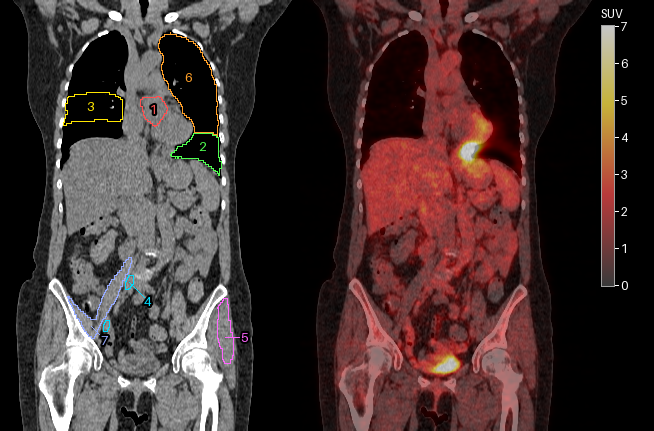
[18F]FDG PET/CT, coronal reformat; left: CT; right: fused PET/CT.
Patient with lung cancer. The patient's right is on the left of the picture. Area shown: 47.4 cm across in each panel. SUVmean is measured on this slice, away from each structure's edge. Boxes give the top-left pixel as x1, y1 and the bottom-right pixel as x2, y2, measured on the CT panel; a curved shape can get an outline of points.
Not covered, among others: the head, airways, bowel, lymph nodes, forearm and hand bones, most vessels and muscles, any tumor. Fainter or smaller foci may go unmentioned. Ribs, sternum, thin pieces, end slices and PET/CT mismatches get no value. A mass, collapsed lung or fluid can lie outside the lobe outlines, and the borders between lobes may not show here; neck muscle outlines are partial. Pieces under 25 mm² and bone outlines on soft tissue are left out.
The plane lies in the middle of the trunk.
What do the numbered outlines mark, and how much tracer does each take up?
1: left atrium, SUVmean 1.7
2: left lower lobe, SUVmean 1.0
3: right middle lobe, SUVmean 0.4
4: right iliac or femoral vein, SUVmean 1.6
5: left gluteus medius, SUVmean 1.2
6: left upper lobe, SUVmean 0.4
7: right iliopsoas, SUVmean 0.9
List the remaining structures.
Urinary bladder: x1=121 y1=356 x2=159 y2=374; peak above SUV 7, the top of the scale
Liver: x1=62 y1=137 x2=152 y2=233; SUVmean 2.3
Right lower lobe: x1=60 y1=120 x2=120 y2=164; SUVmean 0.3
Right upper lobe: x1=68 y1=32 x2=127 y2=95; SUVmean 0.4
Pancreas: x1=170 y1=191 x2=195 y2=209 and x1=128 y1=210 x2=145 y2=233; SUVmean 2.0
Spleen: x1=189 y1=161 x2=218 y2=211; SUVmean 2.4
Stomach: x1=156 y1=161 x2=191 y2=188; SUVmean 2.7
Left thyroid lobe: x1=143 y1=0 x2=155 y2=23
Right thyroid lobe: x1=132 y1=2 x2=142 y2=25
Myocardium: outline 170,105 178,107 192,126 192,132 188,140 179,145 168,145 163,141 156,140 152,134 153,127 155,127 159,135 168,139 176,139 184,132 184,124 175,115 175,112 170,110; SUVmean 2.7
Right atrium: x1=121 y1=103 x2=144 y2=134; SUVmean 1.5
Left ventricle: x1=156 y1=109 x2=183 y2=138; SUVmean 2.2
Aorta: x1=154 y1=202 x2=174 y2=269 and x1=135 y1=52 x2=161 y2=80; SUVmean 1.9
Left iliac artery: x1=167 y1=317 x2=173 y2=325 and x1=165 y1=305 x2=168 y2=314
Left common iliac artery: x1=147 y1=285 x2=153 y2=293
Right iliac artery: x1=116 y1=290 x2=124 y2=306
Left iliac vein: x1=134 y1=279 x2=146 y2=291; SUVmean 1.8
Left external iliac vein: x1=170 y1=326 x2=174 y2=336
Inferior vena cava: x1=126 y1=133 x2=145 y2=158 and x1=132 y1=189 x2=145 y2=213 and x1=142 y1=223 x2=153 y2=241 and x1=138 y1=259 x2=144 y2=267; SUVmean 2.0
Pulmonary artery: x1=143 y1=71 x2=163 y2=89; SUVmean 1.6
Right gluteus medius: x1=36 y1=292 x2=54 y2=368; SUVmean 1.0
Left gluteus minimus: x1=207 y1=309 x2=221 y2=363; SUVmean 1.1
Right gluteus minimus: x1=49 y1=298 x2=66 y2=363; SUVmean 1.0
Left iliopsoas: x1=170 y1=290 x2=211 y2=338 and x1=197 y1=388 x2=202 y2=398; SUVmean 1.0
Left ilium and acetabulum: outline 219,283 224,287 226,293 213,305 209,313 203,334 206,346 202,349 190,349 183,359 181,357 178,360 178,370 175,372 171,363 173,352 182,339 194,329; SUVmean 1.6
Left pubic bone: x1=143 y1=379 x2=155 y2=391
Right ilium and acetabulum: outline 53,277 58,279 81,329 94,341 101,354 102,363 97,370 95,370 95,362 92,359 91,361 85,351 82,349 70,349 67,346 69,333 67,315 60,300 48,286; SUVmean 1.6
Right pubic bone: x1=118 y1=377 x2=129 y2=387
Left clavicle: x1=165 y1=13 x2=177 y2=21
Right clavicle: x1=109 y1=11 x2=120 y2=20
Left femur: x1=181 y1=349 x2=221 y2=430; SUVmean 0.9
Right femur: x1=39 y1=347 x2=91 y2=430; SUVmean 1.0
Right ribs: x1=98 y1=30 x2=106 y2=36 and x1=82 y1=43 x2=87 y2=51 and x1=69 y1=66 x2=72 y2=70 and x1=64 y1=82 x2=68 y2=89 and x1=62 y1=99 x2=66 y2=106 and x1=60 y1=118 x2=63 y2=126 and x1=57 y1=139 x2=61 y2=147 and x1=56 y1=159 x2=59 y2=168 and x1=57 y1=180 x2=59 y2=186 and x1=59 y1=204 x2=61 y2=211
Left ribs: x1=172 y1=30 x2=184 y2=35 and x1=198 y1=43 x2=202 y2=50 and x1=210 y1=62 x2=214 y2=70 and x1=215 y1=79 x2=218 y2=85 and x1=217 y1=96 x2=221 y2=104 and x1=218 y1=114 x2=222 y2=123 and x1=219 y1=133 x2=223 y2=141 and x1=220 y1=156 x2=224 y2=164 and x1=222 y1=178 x2=225 y2=185 and x1=222 y1=201 x2=224 y2=209
Increased uptake in or close to the urinary bladder lies at x1=131 y1=356 x2=158 y2=372; peak above SUV 7, the top of the scale.
There is a focus of increased uptake in the chest, left of the midline, next to the left lower lobe (peak above SUV 7, the top of the scale), at x1=157 y1=150 x2=176 y2=158.